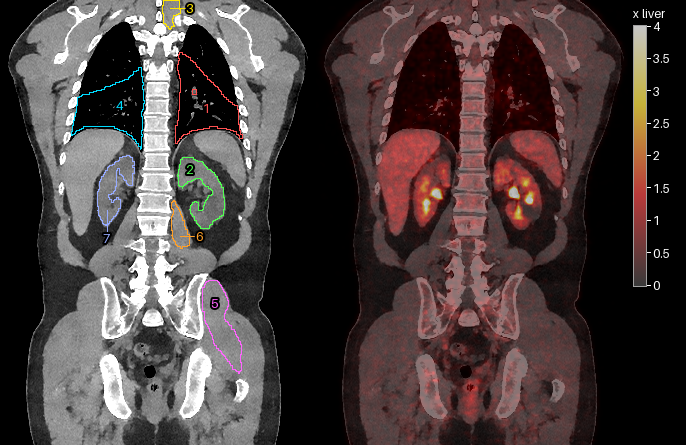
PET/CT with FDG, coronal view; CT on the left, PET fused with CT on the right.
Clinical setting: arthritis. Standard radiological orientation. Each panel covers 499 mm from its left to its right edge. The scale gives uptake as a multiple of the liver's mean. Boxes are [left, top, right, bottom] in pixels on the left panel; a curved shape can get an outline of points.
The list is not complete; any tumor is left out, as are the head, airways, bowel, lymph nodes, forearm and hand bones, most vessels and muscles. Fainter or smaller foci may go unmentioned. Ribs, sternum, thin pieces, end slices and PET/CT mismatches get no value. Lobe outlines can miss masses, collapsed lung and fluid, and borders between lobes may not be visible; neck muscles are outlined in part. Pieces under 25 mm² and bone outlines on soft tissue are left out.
The plane lies in the back part of the trunk.
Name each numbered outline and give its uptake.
1: left lower lobe, mean uptake 0.4 times the liver's
2: left kidney, mean uptake 1.4 times the liver's
3: left deep back muscles, mean uptake 0.3 times the liver's
4: right lower lobe, mean uptake 0.3 times the liver's
5: left gluteus medius, mean uptake 0.2 times the liver's
6: left psoas, mean uptake 0.2 times the liver's
7: right kidney, mean uptake 1.4 times the liver's
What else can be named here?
Liver: [63, 127, 123, 235]; here 1.0 times the whole liver's mean
Left upper lobe: [179, 22, 237, 104]; mean uptake 0.3 times the liver's
Right upper lobe: [79, 20, 140, 93]; mean uptake 0.3 times the liver's
Spleen: [194, 129, 245, 185]; mean uptake 0.9 times the liver's
Aorta: [174, 81, 179, 93]
Right deep back muscles: [135, 0, 156, 29] and [117, 270, 126, 279]; mean uptake 0.3 times the liver's
Left gluteus maximus: [224, 316, 262, 444]; mean uptake 0.3 times the liver's
Right gluteus maximus: [45, 311, 85, 444]; mean uptake 0.3 times the liver's
Right gluteus medius: [68, 280, 103, 361]; mean uptake 0.3 times the liver's
Right psoas: [116, 201, 135, 240]; mean uptake 0.2 times the liver's
Left hip bone: [180, 272, 212, 418]; mean uptake 0.4 times the liver's
Right hip bone: [98, 352, 130, 419]; mean uptake 0.4 times the liver's
Right ilium: [99, 277, 121, 339]; mean uptake 0.5 times the liver's
Sacrum: [159, 289, 184, 333] and [119, 292, 144, 333] and [142, 309, 163, 325]; mean uptake 0.5 times the liver's
Left femur: [234, 379, 248, 403]; mean uptake 0.2 times the liver's
Left scapula: outline 240,4 248,5 248,9 240,15 239,21 249,31 249,35 251,36 252,53 259,55 263,61 263,65 258,70 255,69 255,65 252,63 252,59 250,58 250,37 247,31 235,19 230,18 228,15 219,14 216,9 216,7 218,7 222,11 229,12 230,14 231,12 237,10; mean uptake 0.4 times the liver's
Right scapula: outline 72,4 76,5 78,10 85,14 92,11 95,6 96,9 93,14 85,16 71,27 65,41 66,55 60,63 57,63 54,61 54,56 56,52 61,52 65,48 65,35 75,21 75,16 67,10 67,7; mean uptake 0.3 times the liver's
Vertebrae (parts of 17 levels): [156, 0, 160, 4] and [155, 10, 160, 19] and [138, 15, 144, 24] and [174, 15, 179, 24] and [152, 22, 165, 31] and [141, 30, 158, 44] and [161, 30, 176, 44] and [147, 44, 153, 55] and [164, 44, 169, 55] and [146, 64, 168, 78] and [146, 82, 168, 95] and [144, 97, 168, 113] and [144, 115, 168, 130] and [144, 134, 168, 149] and [143, 154, 168, 168] and [138, 172, 171, 189] and [138, 191, 171, 211] and [138, 215, 168, 233] and [129, 237, 144, 251] and [158, 237, 168, 250] and [128, 255, 146, 286] and outline 160,255 163,255 168,262 176,262 180,259 182,261 175,264 171,269 166,269 163,274 163,280 159,283 154,265 and [155, 275, 173, 295] and [129, 277, 148, 296]; mean uptake 0.6 times the liver's
Right ribs: [112, 12, 117, 16] and [124, 15, 136, 23] and [132, 30, 140, 39] and [89, 34, 101, 49] and [139, 45, 145, 54] and [77, 60, 86, 74] and [143, 60, 148, 70] and [73, 80, 79, 93] and [68, 96, 76, 106] and [66, 114, 73, 124] and [63, 132, 69, 143] and [60, 152, 64, 163] and [59, 182, 62, 193]
Left ribs: [183, 16, 195, 24] and [178, 32, 184, 40] and [216, 37, 228, 53] and [172, 46, 177, 55] and [168, 60, 172, 70] and [230, 65, 236, 78] and [235, 86, 242, 99] and [239, 105, 246, 115] and [239, 120, 246, 131] and [243, 139, 248, 148] and [246, 157, 250, 168] and [247, 187, 249, 196] and [238, 216, 241, 219]
Increased uptake in or close to the left kidney lies at [192, 186, 203, 199], [198, 206, 205, 219] and [208, 191, 217, 204]; brightest of these: peak above 4 times the liver's mean, the top of the scale. On PET there is increased uptake at [105, 181, 112, 190], [105, 197, 114, 214] and [113, 187, 125, 199], in or next to the right kidney (brightest of these: peak above 4 times the liver's mean, the top of the scale).